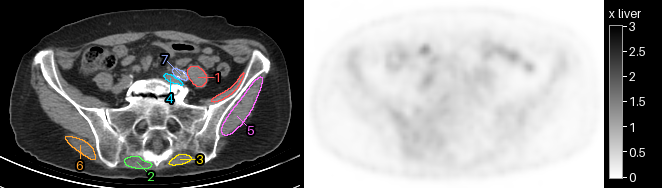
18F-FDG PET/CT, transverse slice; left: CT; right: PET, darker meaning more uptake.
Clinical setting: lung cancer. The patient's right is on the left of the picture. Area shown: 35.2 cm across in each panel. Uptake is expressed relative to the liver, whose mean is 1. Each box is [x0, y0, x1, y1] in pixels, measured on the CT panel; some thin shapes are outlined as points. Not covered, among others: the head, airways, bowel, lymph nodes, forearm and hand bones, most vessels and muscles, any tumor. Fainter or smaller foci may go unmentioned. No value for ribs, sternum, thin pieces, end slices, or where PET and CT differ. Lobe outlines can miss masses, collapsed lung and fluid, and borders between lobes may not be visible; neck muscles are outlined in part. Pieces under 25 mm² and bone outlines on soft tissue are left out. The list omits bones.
Pelvic level.
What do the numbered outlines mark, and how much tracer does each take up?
1: left psoas and iliacus, mean uptake 0.2 times the liver's
2: right deep back muscles
3: left deep back muscles
4: left iliac vein
5: left gluteus medius, mean uptake 0.2 times the liver's
6: right gluteus maximus, mean uptake 0.2 times the liver's
7: left iliac artery
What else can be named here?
Right iliac artery: [123, 74, 131, 78]
Right iliac vein: [113, 79, 130, 92]
Right gluteus medius: outline 35,79 40,79 88,125 92,134 90,138 67,129 46,113 34,87; mean uptake 0.3 times the liver's
Right iliacus: outline 61,79 83,95 98,99 100,103 96,106 88,106 75,100 62,86
Right psoas: [94, 73, 114, 90]; mean uptake 0.3 times the liver's